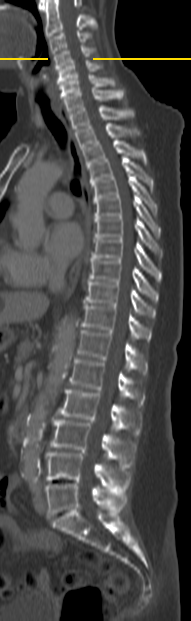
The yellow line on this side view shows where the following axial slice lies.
The line runs through the body of C4.
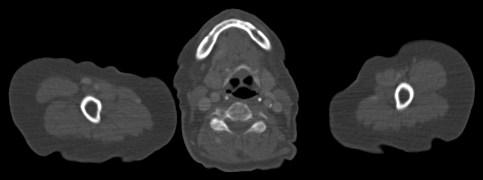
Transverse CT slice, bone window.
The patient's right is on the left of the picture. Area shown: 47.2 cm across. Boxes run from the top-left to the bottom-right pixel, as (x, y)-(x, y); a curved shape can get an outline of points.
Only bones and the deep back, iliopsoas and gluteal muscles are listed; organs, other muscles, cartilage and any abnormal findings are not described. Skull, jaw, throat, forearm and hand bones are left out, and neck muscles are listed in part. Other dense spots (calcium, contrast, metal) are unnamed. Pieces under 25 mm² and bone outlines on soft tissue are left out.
The C4 vertebra is at (213, 102)-(266, 120) and (210, 120)-(227, 130) and (248, 127)-(265, 132). The part of C5 is at (252, 121)-(264, 127). The left humerus is at (394, 82)-(413, 111). The right humerus is at (80, 95)-(101, 124).